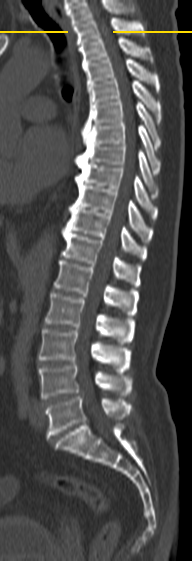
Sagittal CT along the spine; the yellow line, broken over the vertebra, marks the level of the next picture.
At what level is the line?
The line runs through the body of T2.
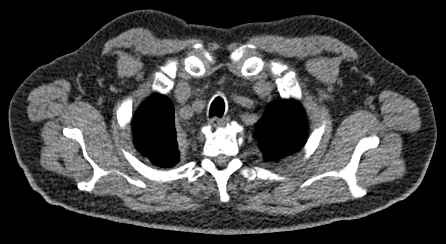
Transverse CT slice, soft-tissue window.
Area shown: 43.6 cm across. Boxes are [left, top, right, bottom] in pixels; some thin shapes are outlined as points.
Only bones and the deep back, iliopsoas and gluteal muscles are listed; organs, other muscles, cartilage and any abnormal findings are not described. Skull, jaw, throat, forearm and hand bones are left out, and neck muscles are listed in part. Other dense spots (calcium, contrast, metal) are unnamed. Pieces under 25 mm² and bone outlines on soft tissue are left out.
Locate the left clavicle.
At [241, 55, 264, 75].
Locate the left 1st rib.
At [273, 63, 300, 99].
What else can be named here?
Left 2nd rib: [304, 128, 323, 155]
Right 2nd rib: [117, 102, 130, 126]
Left 3rd rib: [256, 168, 279, 179]
T2 vertebra: [204, 125, 238, 155] and outline 237,162 241,163 240,167 237,167 227,177 224,185 227,199 222,199 216,177 207,168 223,171
Right 3rd rib: outline 126,152 143,165 161,172 178,169 192,162 194,165 186,176 159,180 140,172 125,155
Sternum: [231, 46, 246, 62] and [195, 45, 211, 61]
Right 1st rib: [153, 63, 174, 93]
Right scapula: outline 65,128 76,128 81,132 86,153 101,169 122,169 143,180 148,189 118,179 96,181 90,190 80,188 79,183 93,176 93,169 81,145 63,133
Right deep back muscles: [182, 176, 216, 199]
Left scapula: outline 370,136 377,137 378,143 361,154 356,171 356,182 364,190 363,194 353,195 347,182 334,175 323,175 301,187 318,175 340,170 350,160 358,142
Left deep back muscles: [228, 174, 260, 199]
Part of T3: [188, 168, 203, 179] and [242, 169, 255, 178] and [202, 160, 213, 168] and [230, 159, 238, 164]
Right clavicle: [184, 55, 205, 75]